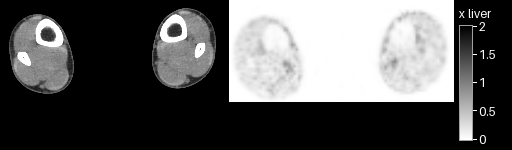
FDG PET/CT, axial view; left: CT; right: PET, darker meaning more uptake.
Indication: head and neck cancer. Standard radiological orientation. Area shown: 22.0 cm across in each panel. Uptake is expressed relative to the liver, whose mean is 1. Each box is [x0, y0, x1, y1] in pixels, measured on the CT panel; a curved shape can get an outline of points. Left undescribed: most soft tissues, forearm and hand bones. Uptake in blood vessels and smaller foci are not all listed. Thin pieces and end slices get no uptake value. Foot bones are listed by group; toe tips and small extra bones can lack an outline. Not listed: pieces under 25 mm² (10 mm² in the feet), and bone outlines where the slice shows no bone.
The slice passes through the lower legs.
Left fibula at [194, 43, 204, 57]. Right fibula: [17, 52, 30, 65]. Left tibia [160, 14, 186, 43]: mean uptake 0.1 times the liver's. Right tibia [35, 19, 62, 47]: mean uptake 0.1 times the liver's.